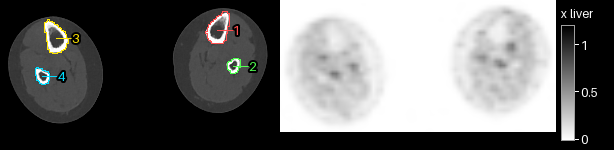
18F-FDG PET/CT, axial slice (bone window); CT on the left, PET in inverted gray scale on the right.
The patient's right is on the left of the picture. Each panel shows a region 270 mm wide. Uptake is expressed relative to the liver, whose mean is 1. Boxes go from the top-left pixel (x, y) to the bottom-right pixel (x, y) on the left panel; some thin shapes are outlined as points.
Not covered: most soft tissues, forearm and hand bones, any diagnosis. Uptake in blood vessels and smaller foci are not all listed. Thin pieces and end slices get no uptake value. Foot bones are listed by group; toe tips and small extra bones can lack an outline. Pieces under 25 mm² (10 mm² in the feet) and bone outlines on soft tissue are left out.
The slice passes through the lower legs.
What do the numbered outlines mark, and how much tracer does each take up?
1: left tibia, mean uptake 0.1 times the liver's
2: left fibula
3: right tibia, mean uptake 0.1 times the liver's
4: right fibula